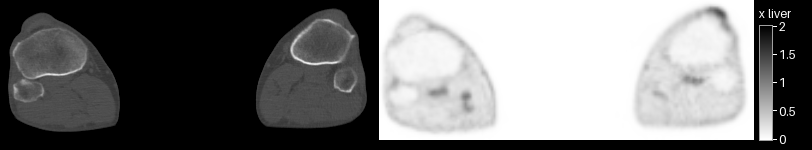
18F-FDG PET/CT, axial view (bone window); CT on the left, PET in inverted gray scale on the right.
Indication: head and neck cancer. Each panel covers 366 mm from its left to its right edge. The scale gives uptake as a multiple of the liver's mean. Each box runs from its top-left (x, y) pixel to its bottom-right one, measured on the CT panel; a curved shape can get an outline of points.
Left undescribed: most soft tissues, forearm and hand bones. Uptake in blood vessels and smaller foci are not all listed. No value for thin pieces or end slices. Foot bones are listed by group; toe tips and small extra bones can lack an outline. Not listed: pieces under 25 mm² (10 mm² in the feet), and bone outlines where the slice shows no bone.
Level of the knees.
Left fibula (333, 69) to (358, 93): mean uptake 0.1 times the liver's. The right fibula is at (13, 79) to (43, 102), mean uptake 0.2 times the liver's. Left tibia, (289, 18) to (354, 66), mean uptake 0.1 times the liver's. The right tibia is at (12, 28) to (86, 81), mean uptake 0.1 times the liver's.
Focal uptake in the left knee region, next to the left tibia, at (328, 8) to (346, 23): peak uptake 1.4 times the liver's mean. A blood vessel, other physiologic uptake, inflammation or a lesion can look like this.